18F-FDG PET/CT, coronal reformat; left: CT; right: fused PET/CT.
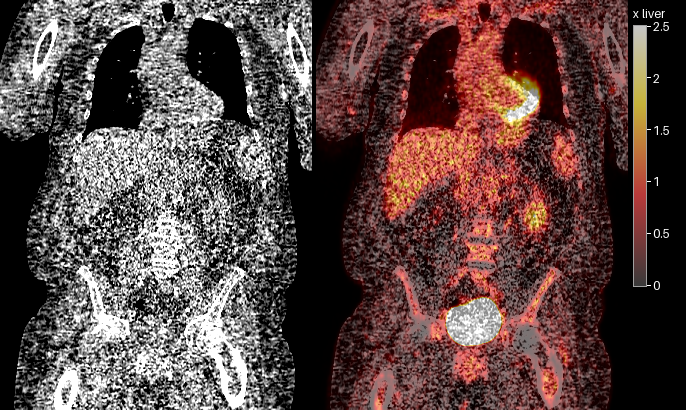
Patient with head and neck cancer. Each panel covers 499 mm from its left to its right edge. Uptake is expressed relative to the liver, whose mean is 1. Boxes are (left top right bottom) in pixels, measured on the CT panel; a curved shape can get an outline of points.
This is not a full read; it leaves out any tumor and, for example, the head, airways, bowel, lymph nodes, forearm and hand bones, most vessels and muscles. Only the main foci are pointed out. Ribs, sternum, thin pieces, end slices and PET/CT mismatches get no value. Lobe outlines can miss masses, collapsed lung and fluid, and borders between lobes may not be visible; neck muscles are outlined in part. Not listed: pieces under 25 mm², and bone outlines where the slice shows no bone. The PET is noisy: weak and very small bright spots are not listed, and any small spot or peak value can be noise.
The plane lies in the middle of the trunk.
Outlined structures:
Left adrenal: (184 170 193 179)
Bladder: (134 322 171 340); peak above the display maximum of 2.5 x liver
Left kidney: (202 190 230 230); about 1.3 x liver
Liver: (71 129 165 226); mean uptake on this slice 1.0 times the whole liver's mean
Lower lobe of the left lung: (221 114 249 128)
Lower lobe of the right lung: (107 117 139 129) and (82 132 88 140)
Middle lobe of the right lung: (85 86 140 132); about 0.3 x liver
Upper lobe of the left lung: (186 20 245 116); about 0.4 x liver
Upper lobe of the right lung: (93 28 143 96); about 0.2 x liver
Pancreas: (190 161 204 176); about 0.7 x liver
Spleen: (235 136 256 181); about 1.0 x liver
Stomach with its contents: (174 129 212 153); about 1.0 x liver
Left lobe of the thyroid: (175 4 181 15)
Right lobe of the thyroid: (154 3 159 14)
Heart muscle: outline 196,86 206,86 215,92 222,101 222,107 216,118 196,125 188,125 181,122 177,118 177,114 186,119 201,119 210,113 215,106 215,102 210,96 199,91 193,91; about 2.1 x liver
Left atrium: (155 85 192 112); about 1.1 x liver
Right atrium: (146 104 169 119); about 0.9 x liver
Left ventricle: (178 92 214 118); about 1.9 x liver
Aorta: (165 158 181 204) and (155 40 184 60); about 0.9 x liver
Left iliac artery: (174 286 185 295)
Left external iliac artery: (185 307 189 311)
Right iliac artery: (134 277 142 286)
Right external iliac artery: (127 309 130 312)
Left iliac vein: (158 280 173 293)
Left external iliac or femoral vein: (179 312 189 323)
Right iliac vein: (141 265 149 279)
Right external iliac or femoral vein: (127 312 132 320)
IVC: (140 148 155 208) and (140 116 160 144); about 1.0 x liver
Portal or splenic vein: (187 165 190 167)
Pulmonary artery: (158 61 184 80); about 1.0 x liver
Left gluteus medius: (236 280 254 336); about 0.3 x liver
Right gluteus medius: (54 281 77 326); about 0.3 x liver
Left gluteus minimus: (223 290 238 339); about 0.3 x liver
Right gluteus minimus: (78 278 89 314); about 0.2 x liver
Left iliopsoas muscle: (180 224 231 317); about 0.2 x liver
Right iliopsoas muscle: outline 144,225 147,241 143,263 135,274 128,292 125,294 121,312 118,315 108,314 93,275 98,274 108,283 115,284 119,276 120,258 124,247 and (80 347 92 362); about 0.2 x liver
Left iliac bone and acetabulum: outline 236,266 242,269 243,276 230,288 225,297 220,310 221,326 218,328 206,327 198,336 196,334 192,337 190,346 186,345 186,341 183,339 185,328 190,321 202,316 210,308 228,282; about 0.8 x liver
Left pubis: (161 357 171 377); about 0.7 x liver
Right pelvic bone around the acetabulum: outline 82,265 87,266 89,269 104,312 107,315 120,316 125,319 129,329 129,336 126,339 118,340 110,336 107,328 94,317 94,306 90,290 87,281 83,279 79,271; about 0.7 x liver
Right pubis: (136 354 145 374); about 0.7 x liver
Left femur: (196 327 246 408); about 0.5 x liver
Right femur: (53 369 77 409) and (91 322 110 342); about 0.5 x liver
Left humerus: (286 22 308 87); about 0.2 x liver
Right humerus: (32 18 56 80); about 0.2 x liver
Left scapula: (250 0 257 3)
Vertebrae (parts of three levels): (154 220 176 238) and (152 243 176 263) and (153 268 175 277); about 1.0 x liver
Right ribs: (126 20 138 27) and (111 31 117 34) and (98 44 104 49) and (92 57 96 62) and (88 73 93 80) and (86 91 91 99) and (84 110 89 118) and (77 133 81 141) and (73 155 76 162)
Left ribs: (203 16 213 19) and (224 22 231 27) and (236 37 241 41) and (241 51 245 56) and (242 66 246 72) and (246 85 251 94) and (247 105 252 115) and (253 130 258 140) and (259 155 262 162) and (262 180 265 186)
On PET there is increased uptake at (130 297 184 345), in or next to the bladder (peak above the display maximum of 2.5 x liver). Increased uptake in or close to the left kidney lies at (216 214 219 217) and (216 220 219 223); highest among them: peak above the display maximum of 2.5 x liver. The bladder's uptake reaches beyond its CT outline.